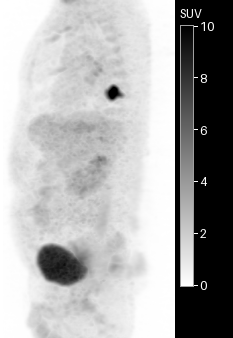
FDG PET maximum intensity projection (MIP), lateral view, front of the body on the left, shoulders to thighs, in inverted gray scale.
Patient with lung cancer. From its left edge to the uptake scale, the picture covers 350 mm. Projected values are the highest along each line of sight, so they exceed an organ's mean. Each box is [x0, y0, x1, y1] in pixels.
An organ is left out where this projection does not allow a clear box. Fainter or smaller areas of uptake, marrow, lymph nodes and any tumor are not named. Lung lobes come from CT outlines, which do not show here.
Visible uptake, head to foot:
Liver: [23, 108, 119, 183]; around SUV 2.5 as projected
Bladder: [34, 242, 90, 287]; SUV up to 9.5 here
Kidney region: [61, 151, 114, 203]; SUV up to 5.6 here
There is a focus of increased uptake at the level of the chest (peak above the display maximum of SUV 10), at [103, 83, 125, 102]. Focal uptake at the level of the pelvis, at [73, 245, 89, 270]: SUV up to 6.4 here. Focal uptake at the level of the chest, at [94, 66, 101, 72]: SUV up to 4.1 here. There is a focus of increased uptake at the level of the lower neck (SUV up to 3.9 here), at [61, 0, 76, 4]. There is a focus of increased uptake at the level of the chest (SUV up to 3.5 here), at [92, 59, 102, 66].